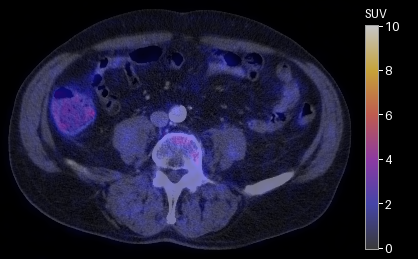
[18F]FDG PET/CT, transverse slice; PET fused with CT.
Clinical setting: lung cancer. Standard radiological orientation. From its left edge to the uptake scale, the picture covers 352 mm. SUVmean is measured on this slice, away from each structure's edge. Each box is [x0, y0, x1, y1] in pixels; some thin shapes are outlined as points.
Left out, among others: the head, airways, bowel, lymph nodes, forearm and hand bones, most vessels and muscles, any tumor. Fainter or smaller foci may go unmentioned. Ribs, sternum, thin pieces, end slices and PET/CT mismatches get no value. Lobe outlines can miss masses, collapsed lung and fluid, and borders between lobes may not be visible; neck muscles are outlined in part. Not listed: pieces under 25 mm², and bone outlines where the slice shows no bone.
Lower abdomen, at the iliac crests.
Anatomy and uptake:
- Aorta: [170, 106, 186, 121]; SUVmean about 1.6
- Inferior vena cava: [150, 111, 167, 127]; SUVmean about 1.5
- Left deep back muscles: [179, 189, 235, 234]; SUVmean about 1.0
- Right deep back muscles: [108, 182, 166, 231]; SUVmean about 1.1
- Left psoas: [211, 128, 244, 168]; SUVmean about 1.1
- Right psoas: [114, 117, 150, 161]; SUVmean about 1.2
- Left ilium: [242, 171, 295, 196]
- Right ilium: [65, 158, 93, 176]
- Vertebra: [151, 134, 212, 222]; SUVmean about 1.8